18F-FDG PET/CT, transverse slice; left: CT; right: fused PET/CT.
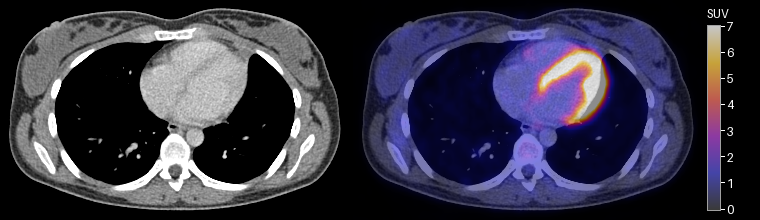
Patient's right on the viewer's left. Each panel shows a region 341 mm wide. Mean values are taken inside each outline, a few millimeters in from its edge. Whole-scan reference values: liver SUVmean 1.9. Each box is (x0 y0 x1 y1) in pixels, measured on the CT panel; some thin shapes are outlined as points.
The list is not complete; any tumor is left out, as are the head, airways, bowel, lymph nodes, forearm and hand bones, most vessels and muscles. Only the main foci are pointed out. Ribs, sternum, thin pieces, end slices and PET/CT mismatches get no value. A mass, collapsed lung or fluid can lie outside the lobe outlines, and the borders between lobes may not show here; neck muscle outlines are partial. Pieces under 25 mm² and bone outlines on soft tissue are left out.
Thoracic level.
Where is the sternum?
At (154 29 193 39).
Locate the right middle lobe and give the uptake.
At (60 41 162 98); SUVmean 0.5, well below the liver.
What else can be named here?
Right scapula: (35 143 54 172)
Left lower lobe: (194 93 294 181); SUVmean 0.5, well below the liver
Left deep back muscles: (181 182 216 200); SUVmean 0.8
Myocardium: outline 226,53 245,62 248,83 233,111 225,117 214,118 215,113 225,107 237,92 240,84 237,65 227,61 210,74 191,81 186,89 184,81 201,64; above SUV 7, the top of the scale
Right ventricle: (160 38 230 83); SUVmean 1.7, similar to the liver
Right ribs: (70 50 93 68) and (52 81 60 98) and (49 115 56 135) and (61 152 80 178) and outline 157,160 159,160 161,168 145,184 130,189 118,188 143,177
Left upper lobe: (251 55 291 104); SUVmean 0.4, well below the liver
Aorta: (186 129 203 146); SUVmean 1.2, below the liver
Left atrium: (174 93 213 121); SUVmean 1.5, below the liver
Vertebrae (parts of two levels): (161 135 190 180) and (169 181 182 189)
Left ribs: (258 52 282 74) and (294 90 300 106) and (291 119 299 137) and (266 150 283 178) and outline 191,160 206,176 226,184 243,186 242,188 215,188 205,184 190,170 189,162
Left ventricle: (187 62 239 114); SUVmean 2.7, above the liver
Right atrium: (138 65 182 115); SUVmean 1.2, below the liver
Right deep back muscles: (141 182 173 200); SUVmean 0.8
Right lower lobe: (55 89 168 183); SUVmean 0.6, well below the liver
Left scapula: (288 135 314 176)